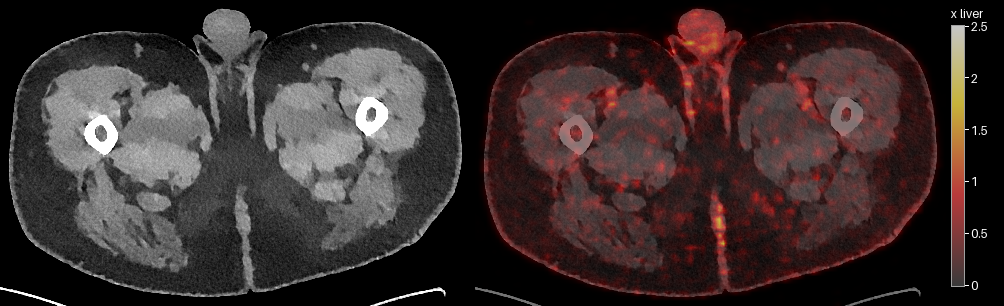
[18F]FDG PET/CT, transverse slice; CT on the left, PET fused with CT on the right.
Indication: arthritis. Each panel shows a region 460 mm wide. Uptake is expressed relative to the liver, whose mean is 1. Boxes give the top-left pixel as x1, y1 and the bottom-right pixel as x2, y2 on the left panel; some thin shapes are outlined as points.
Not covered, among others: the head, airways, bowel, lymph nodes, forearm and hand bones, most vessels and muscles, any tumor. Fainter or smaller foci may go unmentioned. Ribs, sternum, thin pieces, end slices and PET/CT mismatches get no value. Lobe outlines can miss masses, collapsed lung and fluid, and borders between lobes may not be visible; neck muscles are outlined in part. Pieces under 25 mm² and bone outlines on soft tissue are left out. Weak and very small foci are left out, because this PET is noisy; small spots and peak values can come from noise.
Upper thighs.
Left gluteus maximus, x1=342 y1=164 x2=393 y2=235, about 0.2 x liver. The right gluteus maximus is at x1=83 y1=178 x2=181 y2=265, about 0.2 x liver. Left femur x1=355 y1=95 x2=388 y2=134: about 0.2 x liver. Right femur, x1=83 y1=114 x2=117 y2=153, about 0.3 x liver.